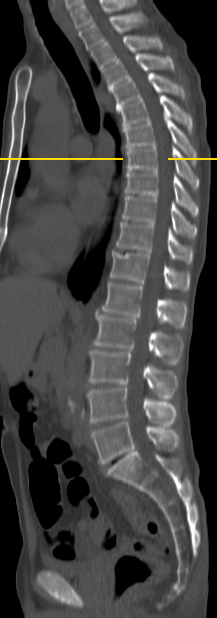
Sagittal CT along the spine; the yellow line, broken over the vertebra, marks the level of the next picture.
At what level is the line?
The line crosses the T8 vertebral body.
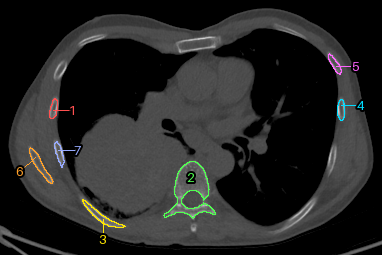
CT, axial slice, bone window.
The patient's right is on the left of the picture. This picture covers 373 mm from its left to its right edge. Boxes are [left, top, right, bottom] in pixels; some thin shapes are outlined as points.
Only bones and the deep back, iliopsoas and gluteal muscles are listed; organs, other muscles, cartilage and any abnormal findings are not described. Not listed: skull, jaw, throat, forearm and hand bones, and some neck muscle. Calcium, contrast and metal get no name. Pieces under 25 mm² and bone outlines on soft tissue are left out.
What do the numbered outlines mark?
1: right 6th rib
2: T8 vertebra
3: right 8th rib
4: left 6th rib
5: left 5th rib
6: right scapula
7: right 7th rib
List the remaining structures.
Part of T7: [191, 223, 196, 231]
Left 4th rib: [277, 26, 305, 38]
Left 7th rib: [327, 146, 335, 175]
Left 8th rib: [266, 200, 314, 234]
Right 4th rib: [78, 35, 103, 46]
Right 5th rib: [54, 61, 65, 80]
Sternum: [176, 36, 216, 52]
Left deep back muscles: [198, 216, 240, 235]
Right deep back muscles: [147, 215, 188, 234]